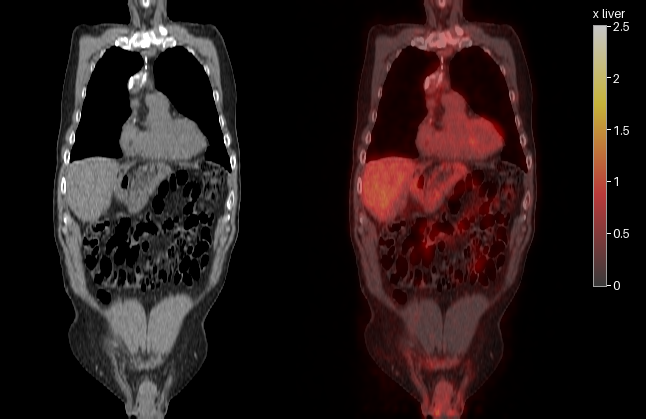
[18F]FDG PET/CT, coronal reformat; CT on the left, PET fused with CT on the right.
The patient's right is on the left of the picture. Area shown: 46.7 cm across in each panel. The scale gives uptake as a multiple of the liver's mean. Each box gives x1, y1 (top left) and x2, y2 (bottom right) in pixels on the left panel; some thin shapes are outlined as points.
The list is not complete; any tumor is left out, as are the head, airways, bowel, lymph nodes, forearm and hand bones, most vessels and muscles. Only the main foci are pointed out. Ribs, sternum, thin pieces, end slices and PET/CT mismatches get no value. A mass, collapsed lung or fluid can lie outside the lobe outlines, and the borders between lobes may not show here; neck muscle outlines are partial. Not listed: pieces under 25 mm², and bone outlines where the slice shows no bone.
The plane lies in the front part of the trunk.
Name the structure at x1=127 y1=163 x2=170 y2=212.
Stomach, mean uptake 0.7 times the liver's.
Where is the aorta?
At x1=132 y1=75 x2=144 y2=93 and x1=132 y1=100 x2=137 y2=105.
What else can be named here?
Left upper lobe: outline 174,47 181,47 187,53 191,53 192,58 201,66 205,72 205,77 208,78 222,143 229,159 230,168 225,168 221,162 215,162 214,158 205,158 206,150 208,153 219,153 220,147 216,146 215,143 209,143 208,134 204,133 201,125 194,118 190,118 189,115 183,115 182,112 179,112 178,106 174,105 168,94 163,93 162,90 156,87 154,63 157,62 161,53 165,53 166,50 173,50; mean uptake 0.2 times the liver's
Right ribs: x1=100 y1=50 x2=104 y2=55 and x1=91 y1=66 x2=93 y2=71 and x1=82 y1=88 x2=85 y2=96 and x1=77 y1=113 x2=80 y2=121 and x1=70 y1=134 x2=74 y2=143 and x1=64 y1=153 x2=69 y2=165 and x1=61 y1=178 x2=65 y2=193
Myocardium: x1=165 y1=119 x2=206 y2=155; mean uptake 0.7 times the liver's
Left clavicle: x1=160 y1=28 x2=166 y2=37
Liver: x1=67 y1=156 x2=130 y2=221; here 0.9 times the whole liver's mean
Left ventricle: x1=173 y1=125 x2=200 y2=152; mean uptake 0.7 times the liver's
Left ribs: x1=188 y1=47 x2=194 y2=52 and x1=204 y1=66 x2=208 y2=74 and x1=213 y1=91 x2=217 y2=99 and x1=219 y1=116 x2=222 y2=127 and x1=224 y1=134 x2=229 y2=146 and x1=231 y1=156 x2=235 y2=168 and x1=228 y1=191 x2=233 y2=208
Right ventricle: x1=135 y1=106 x2=186 y2=162; mean uptake 0.6 times the liver's
Right atrium: x1=119 y1=116 x2=137 y2=155; mean uptake 0.6 times the liver's
Right middle lobe: x1=71 y1=106 x2=129 y2=158; mean uptake 0.2 times the liver's
Sternum: x1=129 y1=31 x2=162 y2=49
Left lower lobe: x1=208 y1=144 x2=219 y2=152
Pulmonary artery: x1=145 y1=94 x2=168 y2=105; mean uptake 0.6 times the liver's
Right upper lobe: x1=84 y1=47 x2=142 y2=112; mean uptake 0.1 times the liver's